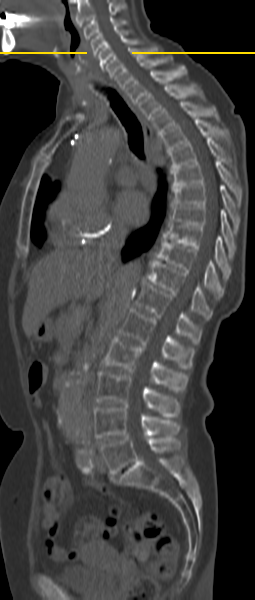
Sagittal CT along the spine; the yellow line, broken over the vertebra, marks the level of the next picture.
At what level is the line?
Level: C5.
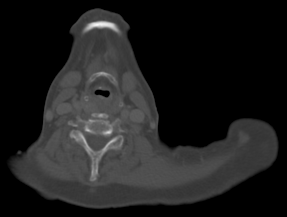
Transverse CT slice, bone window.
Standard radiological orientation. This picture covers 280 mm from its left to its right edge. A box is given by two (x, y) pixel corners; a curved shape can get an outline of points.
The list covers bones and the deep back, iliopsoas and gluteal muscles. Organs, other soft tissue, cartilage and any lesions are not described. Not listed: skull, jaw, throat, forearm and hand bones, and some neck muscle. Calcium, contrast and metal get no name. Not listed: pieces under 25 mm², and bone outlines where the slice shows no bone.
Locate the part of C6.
Outline (72, 130) (82, 133) (87, 145) (95, 152) (115, 136) (121, 135) (124, 139) (121, 148) (108, 149) (97, 161) (94, 180) (91, 180) (91, 156) (81, 143) (69, 135).
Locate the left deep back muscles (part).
At (102, 156)-(125, 180).
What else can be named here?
Right deep back muscles (part): (63, 153)-(84, 175)
Part of C4: (94, 113)-(107, 115)
C5 vertebra: (77, 115)-(124, 134) and (68, 121)-(77, 126)